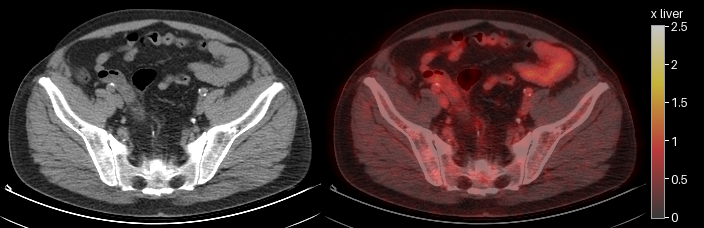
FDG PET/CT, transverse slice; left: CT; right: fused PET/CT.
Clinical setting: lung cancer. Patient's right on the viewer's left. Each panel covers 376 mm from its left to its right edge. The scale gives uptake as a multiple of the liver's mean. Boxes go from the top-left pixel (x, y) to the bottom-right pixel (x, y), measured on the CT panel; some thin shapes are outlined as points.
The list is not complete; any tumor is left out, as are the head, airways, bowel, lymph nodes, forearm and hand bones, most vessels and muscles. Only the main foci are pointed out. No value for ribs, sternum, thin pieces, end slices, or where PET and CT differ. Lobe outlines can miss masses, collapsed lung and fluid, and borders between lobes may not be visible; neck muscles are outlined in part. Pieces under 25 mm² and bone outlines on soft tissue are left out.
Pelvis.
[{"structure": "left iliac artery", "location": "(198, 88) to (206, 96)"}, {"structure": "right iliac artery", "location": "(106, 84) to (114, 92)"}, {"structure": "left iliac vein", "location": "(195, 101) to (202, 114)"}, {"structure": "right iliac vein", "location": "(113, 95) to (122, 107)"}, {"structure": "left gluteus maximus", "location": "(198, 155) to (279, 199)", "uptake": "about 0.2 x liver"}, {"structure": "right gluteus maximus", "location": "(34, 154) to (120, 201)", "uptake": "about 0.3 x liver"}, {"structure": "left gluteus medius", "location": "outline (286, 104) (290, 104) (294, 111) (292, 129) (286, 144) (226, 164) (229, 157) (246, 140) (268, 125)", "uptake": "about 0.3 x liver"}, {"structure": "right gluteus medius", "location": "(27, 98) to (90, 165)", "uptake": "about 0.3 x liver"}, {"structure": "left gluteus minimus", "location": "outline (277, 93) (283, 94) (284, 103) (262, 127) (238, 141) (238, 137) (263, 116)", "uptake": "about 0.3 x liver"}, {"structure": "right gluteus minimus", "location": "outline (39, 90) (46, 94) (56, 114) (79, 136) (79, 142) (51, 123) (38, 96)"}, {"structure": "left iliopsoas muscle", "location": "(202, 78) to (271, 125)", "uptake": "about 0.2 x liver"}, {"structure": "right iliopsoas muscle", "location": "(56, 78) to (114, 125)", "uptake": "about 0.3 x liver"}, {"structure": "left iliac bone", "location": "outline (274, 83) (280, 83) (282, 88) (272, 97) (262, 117) (232, 141) (213, 175) (199, 183) (200, 162) (208, 131) (240, 117)", "uptake": "about 0.4 x liver"}, {"structure": "right iliac bone", "location": "outline (42, 77) (50, 80) (74, 113) (106, 133) (106, 142) (114, 164) (115, 184) (106, 184) (101, 179) (84, 139) (56, 114) (48, 93) (39, 83)", "uptake": "about 0.5 x liver"}, {"structure": "sacrum", "location": "(110, 136) to (205, 194)", "uptake": "about 0.5 x liver"}]